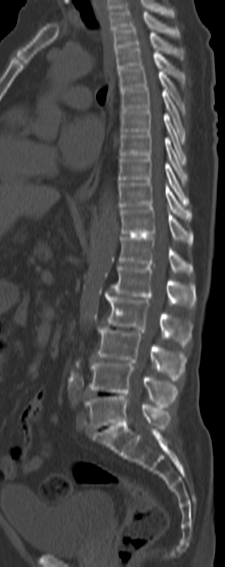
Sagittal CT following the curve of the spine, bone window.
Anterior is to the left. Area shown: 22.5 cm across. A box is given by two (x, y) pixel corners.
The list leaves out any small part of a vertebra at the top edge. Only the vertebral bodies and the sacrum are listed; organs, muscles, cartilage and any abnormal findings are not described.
Vertebral bodies, top to bottom:
- T1: (108, 0)-(126, 8) (cut by the top edge)
- T2: (110, 12)-(129, 27)
- T3: (114, 30)-(136, 47)
- T4: (115, 49)-(140, 68)
- T5: (118, 69)-(145, 89)
- T6: (121, 90)-(149, 109)
- T7: (120, 111)-(149, 131)
- T8: (120, 135)-(151, 155)
- T9: (120, 159)-(151, 179)
- T10: (118, 183)-(151, 206)
- T11: (121, 210)-(154, 233)
- T12: (120, 236)-(154, 263)
- L1: (115, 267)-(151, 296)
- L2: (109, 297)-(146, 328)
- L3: (100, 328)-(139, 359)
- L4: (91, 363)-(131, 392)
- L5: (89, 396)-(126, 425)
- Sacrum and coccyx: (93, 417)-(195, 557)